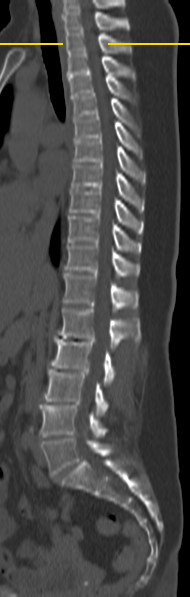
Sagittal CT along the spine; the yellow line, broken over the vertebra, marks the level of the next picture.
The line crosses the T2 vertebral body.
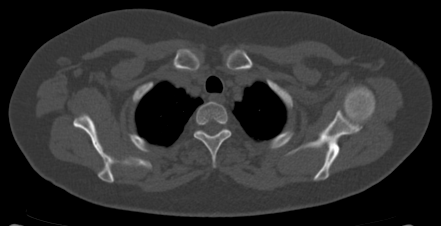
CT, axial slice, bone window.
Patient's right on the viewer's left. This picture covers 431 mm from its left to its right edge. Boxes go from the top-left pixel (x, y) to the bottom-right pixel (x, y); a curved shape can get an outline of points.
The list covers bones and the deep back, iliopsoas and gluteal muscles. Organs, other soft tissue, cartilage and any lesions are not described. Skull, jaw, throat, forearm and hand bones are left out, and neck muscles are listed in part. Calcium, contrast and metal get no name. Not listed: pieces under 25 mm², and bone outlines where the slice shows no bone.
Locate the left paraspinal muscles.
At (220, 143) to (248, 167).
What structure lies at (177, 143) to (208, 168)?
Right paraspinal muscles.
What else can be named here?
Left humerus: (343, 87) to (374, 122)
Left rib 1: (268, 80) to (291, 107)
T2: (195, 102) to (227, 124) and outline (223, 129) (227, 129) (231, 134) (217, 148) (214, 167) (211, 151) (204, 142) (194, 136) (194, 132) (202, 131) (214, 135)
Right clavicle: (173, 49) to (199, 70)
Left rib 2: (271, 132) to (291, 147)
Right rib 2: (131, 135) to (147, 151)
Right scapula: outline (82, 114) (92, 120) (106, 153) (110, 152) (118, 160) (130, 155) (131, 159) (143, 160) (147, 166) (126, 165) (122, 169) (118, 162) (112, 168) (113, 181) (102, 179) (99, 176) (104, 167) (102, 158) (90, 137) (73, 125)
Left scapula: outline (340, 109) (358, 121) (361, 127) (339, 138) (339, 151) (328, 175) (315, 180) (323, 161) (321, 153) (312, 148) (292, 154) (291, 151) (304, 143) (316, 141)
Right rib 1: (132, 82) to (153, 102)
Left clavicle: (226, 50) to (252, 69)